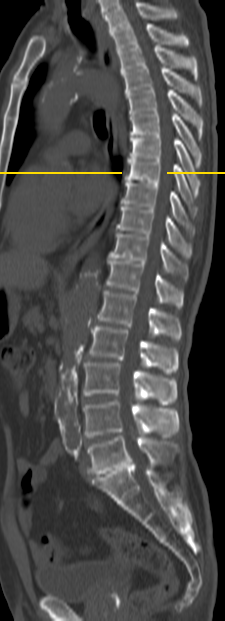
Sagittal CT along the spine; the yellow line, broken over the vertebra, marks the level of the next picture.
The slice is at T8.
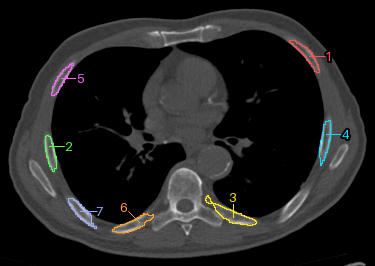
Transverse CT slice, bone window.
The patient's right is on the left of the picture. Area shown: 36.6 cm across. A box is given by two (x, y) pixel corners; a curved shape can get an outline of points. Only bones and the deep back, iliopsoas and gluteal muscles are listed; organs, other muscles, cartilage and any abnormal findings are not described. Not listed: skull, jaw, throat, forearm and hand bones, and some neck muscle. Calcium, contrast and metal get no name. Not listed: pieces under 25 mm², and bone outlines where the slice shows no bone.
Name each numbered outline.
1: left 5th rib
2: right 6th rib
3: left 8th rib
4: left 6th rib
5: right 5th rib
6: right 8th rib
7: right 7th rib
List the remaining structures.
Part of T7: (182, 224)-(191, 234)
T8 vertebra: (152, 167)-(221, 229)
Left 7th rib: outline (302, 190) (307, 190) (307, 194) (301, 205) (287, 219) (279, 222) (283, 207)
Sternum: (160, 27)-(205, 45)
Left scapula: (329, 144)-(347, 169)
Right scapula: outline (30, 160) (35, 161) (40, 166) (55, 196) (51, 195) (32, 174) (29, 166)
Left deep back muscles: (192, 223)-(238, 242)
Right deep back muscles: (139, 224)-(182, 243)